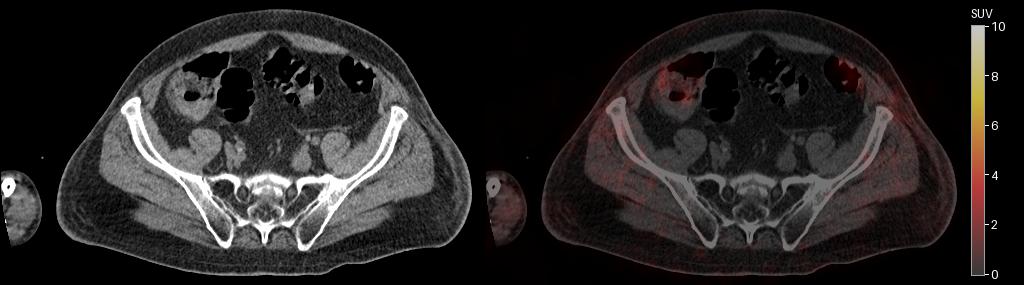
18F-FDG PET/CT, transverse slice; CT on the left, PET fused with CT on the right.
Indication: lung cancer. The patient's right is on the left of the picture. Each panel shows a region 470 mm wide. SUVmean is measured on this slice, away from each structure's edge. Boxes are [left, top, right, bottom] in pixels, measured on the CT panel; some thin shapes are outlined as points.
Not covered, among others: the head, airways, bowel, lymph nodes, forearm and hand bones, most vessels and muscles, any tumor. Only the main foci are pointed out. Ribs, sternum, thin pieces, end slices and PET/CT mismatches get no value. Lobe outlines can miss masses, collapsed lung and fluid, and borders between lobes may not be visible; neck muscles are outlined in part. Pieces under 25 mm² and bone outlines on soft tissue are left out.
Pelvic level.
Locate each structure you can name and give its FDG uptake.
The left iliac artery is at [311, 137, 319, 145]. The right iliac artery is at [235, 141, 243, 150]. The left iliac vein is at [295, 152, 313, 170], SUVmean 0.0. Right iliac vein: [224, 143, 236, 157]. Left deep back muscles [271, 231, 291, 250]: SUVmean 0.1. Right deep back muscles, [237, 228, 257, 247], SUVmean 0.1. Left gluteus maximus, [323, 209, 391, 242], SUVmean 0.2. The right gluteus maximus is at [129, 203, 208, 244], SUVmean 0.2. Left gluteus medius outline 415,132 424,135 430,149 431,171 427,187 417,193 360,208 334,222 332,217 349,197 384,177 408,153: SUVmean 0.4. The right gluteus medius is at outline 109,138 116,141 143,171 182,192 191,201 193,213 181,213 109,182 100,171 101,146, SUVmean 0.4. The left gluteus minimus is at outline 405,125 410,129 410,140 404,156 384,174 366,180 382,168 391,156 401,128. The right gluteus minimus is at outline 121,121 134,147 163,174 147,170 126,153 118,131, SUVmean 0.4. The left iliopsoas is at [320, 111, 390, 176], SUVmean 0.0. Right iliopsoas, [146, 120, 219, 171], SUVmean 0.1. Left ilium, outline 393,107 403,108 407,116 386,163 347,193 309,249 299,249 296,230 327,195 330,176 347,179 370,161 390,127, SUVmean 0.1. Right ilium, outline 132,97 139,97 140,118 152,146 170,164 200,177 206,193 228,217 232,225 228,247 219,245 207,229 201,213 178,180 149,161 136,147 129,122 121,112, SUVmean 0.2. Sacrum, [204, 174, 329, 241], SUVmean 0.0.